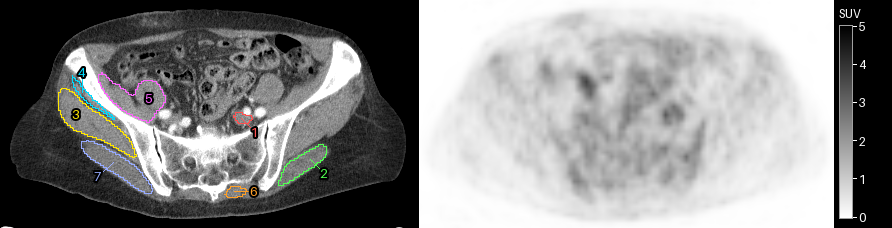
FDG PET/CT, axial view; left: CT; right: PET, darker meaning more uptake.
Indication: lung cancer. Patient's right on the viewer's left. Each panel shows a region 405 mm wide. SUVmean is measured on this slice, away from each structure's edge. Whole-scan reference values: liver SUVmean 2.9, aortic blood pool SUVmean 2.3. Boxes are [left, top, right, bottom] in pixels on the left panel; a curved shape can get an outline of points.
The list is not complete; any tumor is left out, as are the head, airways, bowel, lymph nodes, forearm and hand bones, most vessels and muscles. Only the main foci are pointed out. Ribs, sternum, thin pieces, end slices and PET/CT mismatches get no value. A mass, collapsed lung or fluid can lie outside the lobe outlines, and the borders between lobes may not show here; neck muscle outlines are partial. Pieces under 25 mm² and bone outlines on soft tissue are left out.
Pelvis.
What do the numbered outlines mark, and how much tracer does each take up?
1: left iliac vein
2: left gluteus maximus, mean SUV 0.7
3: right gluteus medius, mean SUV 0.8
4: right gluteus minimus
5: right iliopsoas muscle, mean SUV 0.9
6: left paraspinal muscles
7: right gluteus maximus, mean SUV 0.8
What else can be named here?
Left iliac artery: [255, 108, 265, 116]
Right iliac artery: [158, 109, 169, 117]
Right iliac vein: [167, 115, 179, 122]
Right paraspinal muscles: [183, 189, 208, 200]
Left gluteus medius: [286, 78, 360, 154]; mean SUV 0.8
Left iliopsoas muscle: [253, 63, 329, 114]; mean SUV 1.0
Left iliac bone: outline 337,40 356,52 359,73 337,90 309,103 296,115 286,137 279,173 263,190 260,181 267,170 266,123 296,108 323,87 332,62 334,41; mean SUV 1.5
Right iliac bone: outline 76,49 85,52 89,67 108,99 121,111 151,126 162,169 160,177 169,189 168,194 158,193 144,173 126,124 93,99 80,77 67,65 67,57; mean SUV 1.5
Sacrum: [155, 124, 265, 199]; mean SUV 1.7